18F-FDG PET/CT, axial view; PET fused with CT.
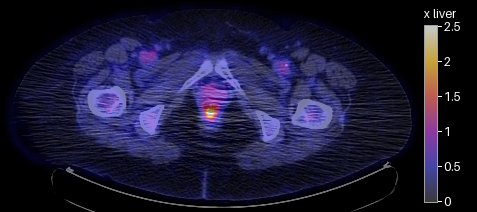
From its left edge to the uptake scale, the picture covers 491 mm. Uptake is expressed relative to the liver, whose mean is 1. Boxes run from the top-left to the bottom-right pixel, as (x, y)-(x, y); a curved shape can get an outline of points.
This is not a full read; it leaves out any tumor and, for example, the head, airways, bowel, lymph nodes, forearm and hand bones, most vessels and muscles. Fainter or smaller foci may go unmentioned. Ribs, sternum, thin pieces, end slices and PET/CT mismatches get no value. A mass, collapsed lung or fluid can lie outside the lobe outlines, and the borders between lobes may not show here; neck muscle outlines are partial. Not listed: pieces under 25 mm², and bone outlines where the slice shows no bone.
Pelvis.
| Structure | Location | Uptake |
|---|---|---|
| left gluteus maximus | (238, 136)-(327, 169) | about 0.3 x liver |
| right gluteus maximus | (82, 119)-(178, 162) | about 0.3 x liver |
| left iliopsoas muscle | (296, 82)-(309, 98) | - |
| right iliopsoas muscle | (115, 71)-(129, 86) | - |
| left ischium | (254, 110)-(279, 141) | about 0.5 x liver |
| left pubis | outline (222, 58) (237, 81) (242, 94) (235, 91) (215, 70) (217, 61) | - |
| right ischium | (139, 105)-(162, 134) | about 0.6 x liver |
| right pubis | outline (206, 59) (210, 60) (212, 69) (188, 87) (180, 90) | - |
| left femur | (293, 99)-(333, 129) | about 0.5 x liver |
| right femur | (87, 86)-(125, 117) | about 0.6 x liver |
Further areas of uptake in the abdomen or pelvis: (207, 109)-(213, 115); peak above the display maximum of 2.5 x liver.